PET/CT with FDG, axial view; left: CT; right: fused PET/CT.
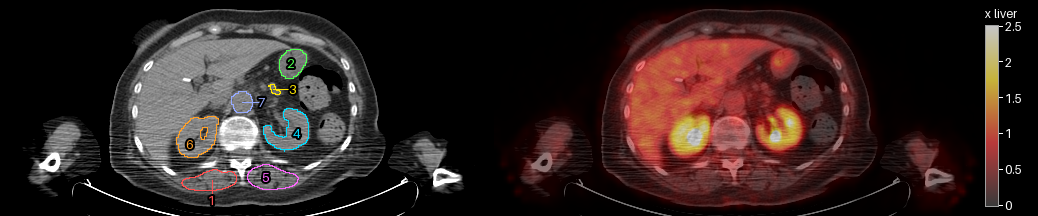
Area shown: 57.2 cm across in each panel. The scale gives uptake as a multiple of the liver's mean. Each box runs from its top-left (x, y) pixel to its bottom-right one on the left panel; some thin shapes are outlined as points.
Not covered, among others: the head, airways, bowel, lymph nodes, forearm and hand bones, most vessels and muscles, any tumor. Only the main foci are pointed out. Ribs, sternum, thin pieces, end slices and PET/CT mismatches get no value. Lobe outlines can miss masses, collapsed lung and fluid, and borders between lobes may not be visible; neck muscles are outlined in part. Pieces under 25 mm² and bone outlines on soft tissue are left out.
Abdominal level.
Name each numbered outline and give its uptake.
1: right deep back muscles, mean uptake 0.3 times the liver's
2: stomach, mean uptake 0.8 times the liver's
3: pancreas
4: left kidney, mean uptake 1.7 times the liver's
5: left deep back muscles, mean uptake 0.3 times the liver's
6: right kidney, mean uptake 1.9 times the liver's
7: aorta, mean uptake 0.8 times the liver's
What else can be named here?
Liver: (137, 39) to (288, 163); mean uptake on this slice 1.0 times the whole liver's mean
Inferior vena cava: (211, 93) to (228, 106)
Portal and splenic vein: (260, 84) to (266, 90) and (201, 85) to (206, 90)
Left humerus: (433, 168) to (457, 185); mean uptake 0.2 times the liver's
Right humerus: (40, 152) to (60, 170); mean uptake 0.2 times the liver's
Vertebrae (parts of two levels): (220, 117) to (257, 144) and (224, 143) to (249, 150) and (231, 159) to (250, 183)
Right ribs: (144, 61) to (152, 70) and (135, 83) to (140, 92) and (133, 105) to (136, 117) and (135, 136) to (141, 151) and (201, 159) to (217, 167) and (162, 166) to (174, 174)
Left ribs: (341, 59) to (348, 69) and (349, 83) to (354, 91) and (352, 105) to (356, 115) and (341, 136) to (350, 149) and (269, 159) to (286, 162) and (304, 161) to (320, 169)
On PET there is increased uptake at (278, 129) to (288, 142) and (294, 118) to (301, 127), in or next to the left kidney (brightest of these: peak over 2.5 x liver, where the scale ends). Increased uptake in or close to the right kidney lies at (185, 123) to (214, 146); peak over 2.5 x liver, where the scale ends.